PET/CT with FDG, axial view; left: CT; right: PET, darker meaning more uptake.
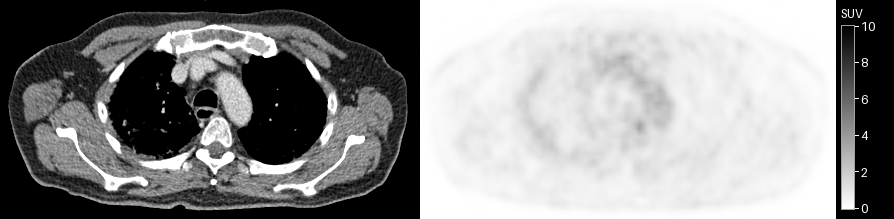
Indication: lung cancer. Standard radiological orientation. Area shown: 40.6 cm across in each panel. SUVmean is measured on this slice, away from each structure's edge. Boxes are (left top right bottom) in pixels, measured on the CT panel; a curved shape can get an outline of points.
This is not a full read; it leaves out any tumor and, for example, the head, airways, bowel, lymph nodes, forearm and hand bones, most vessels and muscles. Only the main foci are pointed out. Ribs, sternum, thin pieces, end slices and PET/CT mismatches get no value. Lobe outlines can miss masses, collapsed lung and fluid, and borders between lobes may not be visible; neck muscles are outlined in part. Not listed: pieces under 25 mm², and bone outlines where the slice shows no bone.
Thoracic level.
| Structure | Location | Uptake |
|---|---|---|
| left upper lobe | (239 55 325 163) | SUVmean 0.7 |
| right upper lobe | (109 53 198 154) | SUVmean 1.0 |
| aorta | (217 75 250 124) | SUVmean 2.5 |
| left deep back muscles | (219 165 248 186) | SUVmean 1.1 |
| right deep back muscles | (177 162 208 183) | SUVmean 0.8 |
| left scapula | outline 351,135 362,136 363,141 347,149 343,159 315,184 313,193 307,194 293,187 275,189 279,184 306,183 324,173 341,158 | - |
| right scapula | outline 58,128 72,128 81,152 105,173 122,178 140,176 146,183 133,180 115,189 106,188 103,177 80,155 70,138 58,135 | SUVmean 0.7 |
| sternum | (189 25 245 48) | - |
| vertebrae (parts of two levels) | (202 118 231 146) and (197 152 233 172) and (240 165 247 171) | SUVmean 2.1 |
| right ribs | (155 33 173 52) and (109 64 124 81) and (98 104 107 121) and (106 135 121 152) and (145 152 190 168) | - |
| left ribs | (254 33 276 57) and (306 61 319 80) and (328 95 336 114) and (320 124 331 144) and (249 162 301 172) | - |